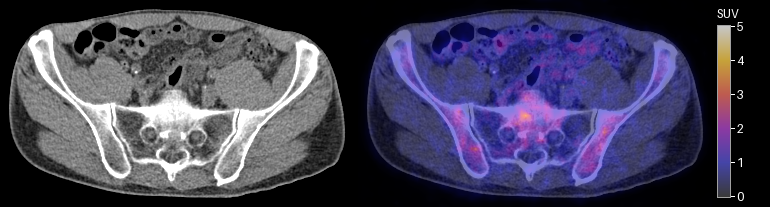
18F-FDG PET/CT, transverse slice; CT on the left, PET fused with CT on the right.
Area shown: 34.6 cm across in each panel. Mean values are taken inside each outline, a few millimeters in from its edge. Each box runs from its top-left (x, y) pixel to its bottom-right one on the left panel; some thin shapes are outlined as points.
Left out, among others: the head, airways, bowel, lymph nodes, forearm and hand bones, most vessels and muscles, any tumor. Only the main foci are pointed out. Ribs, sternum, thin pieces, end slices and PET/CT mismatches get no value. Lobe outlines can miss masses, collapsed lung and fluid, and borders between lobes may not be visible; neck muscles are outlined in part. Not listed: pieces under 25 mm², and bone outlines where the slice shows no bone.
The slice passes through the pelvis.
Left iliac artery at (208, 69) to (218, 77). Right iliac artery: (131, 64) to (141, 74). The left iliac vein is at (203, 86) to (218, 101). Right iliac vein at (132, 78) to (145, 92). The left deep back muscles are at (177, 169) to (208, 188), SUVmean about 0.6. The right deep back muscles are at (134, 166) to (165, 186), SUVmean about 0.6. Left gluteus maximus, (243, 141) to (305, 182), SUVmean about 0.6. Right gluteus maximus, (35, 130) to (104, 178), SUVmean about 0.4. Left gluteus medius, outline (320, 75) (327, 76) (328, 81) (327, 105) (321, 117) (267, 151) (252, 151) (256, 139) (269, 122) (301, 101), SUVmean about 0.6. Right gluteus medius, (19, 75) to (93, 148), SUVmean about 0.5. The right gluteus minimus is at (39, 78) to (56, 94). Left iliopsoas (216, 55) to (295, 108): SUVmean about 0.6. Right iliopsoas, (55, 50) to (130, 100), SUVmean about 0.6. The left ilium is at outline (299, 39) (318, 49) (315, 75) (301, 92) (259, 127) (238, 175) (219, 185) (214, 170) (236, 134) (240, 110) (262, 110) (272, 106) (288, 89) (296, 74) (296, 41), SUVmean about 1.5. The right ilium is at outline (46, 29) (53, 35) (54, 60) (65, 83) (91, 104) (111, 102) (111, 129) (119, 139) (128, 163) (124, 177) (116, 177) (106, 169) (99, 144) (85, 116) (48, 83) (37, 68) (29, 39), SUVmean about 1.4. The sacrum is at (112, 90) to (236, 180), SUVmean about 1.2.